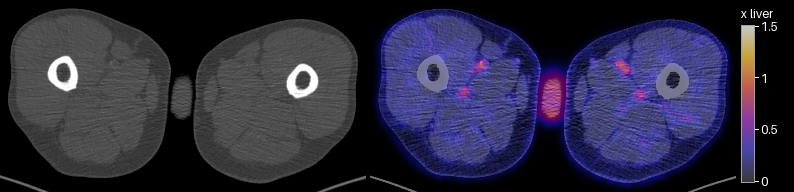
FDG PET/CT, axial slice (bone window); CT on the left, PET fused with CT on the right.
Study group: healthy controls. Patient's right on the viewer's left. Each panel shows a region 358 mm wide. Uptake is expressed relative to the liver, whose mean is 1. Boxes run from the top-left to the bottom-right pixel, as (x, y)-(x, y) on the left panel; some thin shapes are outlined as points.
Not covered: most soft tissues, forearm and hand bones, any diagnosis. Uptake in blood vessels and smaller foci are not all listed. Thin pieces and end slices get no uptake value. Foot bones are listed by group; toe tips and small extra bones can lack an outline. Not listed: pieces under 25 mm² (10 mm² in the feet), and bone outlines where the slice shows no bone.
Thighs.
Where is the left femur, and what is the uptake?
At (285, 62)-(318, 98); about 0.1 x liver.
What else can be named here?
Right femur: (47, 55)-(78, 92); about 0.1 x liver